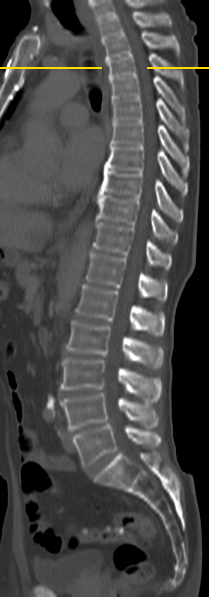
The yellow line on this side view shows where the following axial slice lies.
Level: T4.
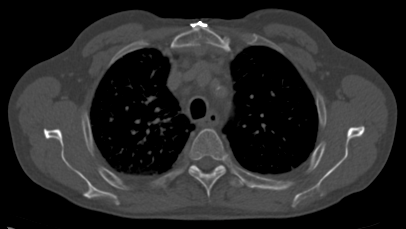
Transverse CT slice, bone window.
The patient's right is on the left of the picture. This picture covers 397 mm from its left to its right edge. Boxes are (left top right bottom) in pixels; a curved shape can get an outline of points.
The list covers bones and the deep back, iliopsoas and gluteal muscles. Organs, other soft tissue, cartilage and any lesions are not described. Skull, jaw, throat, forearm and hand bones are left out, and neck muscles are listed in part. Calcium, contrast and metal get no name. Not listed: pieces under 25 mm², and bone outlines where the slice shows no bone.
The T4 vertebra is at (190 128 226 159) and outline 188,170 198,170 204,174 212,173 214,170 226,170 226,172 213,182 208,195 205,186 191,176. Part of T5 at (231 179 239 184). Left 2nd rib: (250 34 283 53). Left 3rd rib at (317 94 325 127). Left 4th rib at (307 142 323 171). Left 5th rib: outline 228,154 234,166 252,175 291,184 276,189 250,186 227,166. Right 2nd rib at (109 42 146 65). Right 3rd rib: (83 114 92 154). The right 4th rib is at (99 168 128 188). The right 5th rib is at (153 168 182 184). The sternum is at (170 22 229 50). Left scapula: outline 357,126 363,126 364,131 348,142 346,157 322,180 317,190 293,205 296,194 316,184 343,157 347,131 350,127. The right scapula is at outline 44,129 58,129 67,162 96,188 114,194 118,202 108,196 85,196 87,183 65,163 60,143 55,138 46,138. Left deep back muscles at (213 180 246 202). The right deep back muscles are at (169 180 203 202).